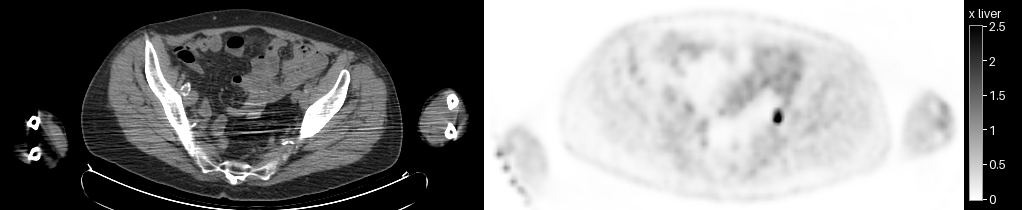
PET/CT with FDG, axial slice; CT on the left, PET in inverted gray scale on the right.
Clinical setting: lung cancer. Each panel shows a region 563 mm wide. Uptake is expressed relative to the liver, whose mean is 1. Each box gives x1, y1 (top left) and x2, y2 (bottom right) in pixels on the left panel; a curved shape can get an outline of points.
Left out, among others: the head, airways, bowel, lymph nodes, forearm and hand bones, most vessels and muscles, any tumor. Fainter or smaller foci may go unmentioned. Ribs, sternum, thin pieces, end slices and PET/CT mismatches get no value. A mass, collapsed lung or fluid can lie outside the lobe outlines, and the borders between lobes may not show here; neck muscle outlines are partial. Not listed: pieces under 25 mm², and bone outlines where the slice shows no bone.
Pelvis.
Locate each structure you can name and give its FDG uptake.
The left external iliac artery is at x1=304 y1=84 x2=311 y2=92. Right external iliac artery: x1=183 y1=84 x2=191 y2=94. Left external iliac vein at x1=299 y1=92 x2=306 y2=107. Right iliac vein: x1=186 y1=91 x2=196 y2=103. Left gluteus maximus outline 376,134 370,148 352,161 311,171 282,182 273,180 277,173 316,151 335,147 363,135: mean uptake 0.3 times the liver's. Right gluteus maximus outline 118,114 127,115 141,123 188,158 200,175 193,176 138,147 124,134 118,122: mean uptake 0.2 times the liver's. Left gluteus medius, outline 362,70 367,70 382,87 383,112 378,131 375,134 363,134 311,148 314,142 327,135 360,106, mean uptake 0.3 times the liver's. Right gluteus medius, outline 129,47 132,82 145,103 171,131 169,136 138,117 118,111 111,101 110,85 114,65 120,53, mean uptake 0.3 times the liver's. Left gluteus minimus, outline 357,70 360,70 357,105 338,124 328,128 329,121 346,103 351,91 352,77, mean uptake 0.4 times the liver's. Right gluteus minimus, outline 137,43 142,46 144,76 162,107 161,115 147,101 134,75 133,50, mean uptake 0.2 times the liver's. Left iliopsoas, outline 340,55 346,56 347,62 331,87 314,101 305,101 304,90 317,83, mean uptake 0.4 times the liver's. Right iliopsoas x1=154 y1=40 x2=181 y2=91: mean uptake 0.1 times the liver's. Left ilium x1=301 y1=70 x2=349 y2=138: mean uptake 0.5 times the liver's. Right ilium, outline 146,39 153,48 161,75 180,97 190,126 194,148 192,153 179,138 163,104 147,80, mean uptake 0.4 times the liver's. The sacrum is at outline 196,148 200,148 215,166 234,162 256,169 274,161 274,171 266,179 249,174 232,183 223,171 204,172 197,163, mean uptake 0.3 times the liver's.
Further areas of uptake in the abdomen or pelvis: x1=290 y1=112 x2=296 y2=122; peak over 2.5 x liver, where the scale ends.